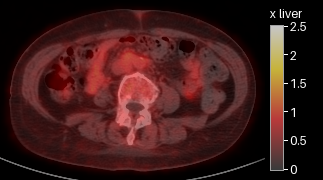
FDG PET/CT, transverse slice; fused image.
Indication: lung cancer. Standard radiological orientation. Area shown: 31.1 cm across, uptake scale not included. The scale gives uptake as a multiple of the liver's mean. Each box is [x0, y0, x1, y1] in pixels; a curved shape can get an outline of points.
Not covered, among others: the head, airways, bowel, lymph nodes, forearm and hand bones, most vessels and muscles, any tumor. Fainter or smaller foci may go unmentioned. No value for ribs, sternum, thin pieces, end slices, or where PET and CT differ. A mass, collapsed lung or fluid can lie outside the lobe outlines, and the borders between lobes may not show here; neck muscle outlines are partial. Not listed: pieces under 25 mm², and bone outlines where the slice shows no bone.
The slice passes through the abdomen.
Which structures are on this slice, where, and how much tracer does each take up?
Right common iliac artery at [123, 53, 137, 63]. Inferior vena cava: [112, 60, 131, 74]. Left deep back muscles, [138, 123, 182, 150], mean uptake 0.4 times the liver's. Right deep back muscles [81, 122, 124, 147]: mean uptake 0.4 times the liver's. Left psoas, [160, 85, 178, 112], mean uptake 0.4 times the liver's. The right psoas is at [94, 79, 110, 105], mean uptake 0.5 times the liver's. Vertebrae (parts of two levels), [115, 73, 157, 124] and [120, 114, 130, 126] and [135, 117, 145, 128] and [127, 128, 133, 144], mean uptake 0.8 times the liver's.